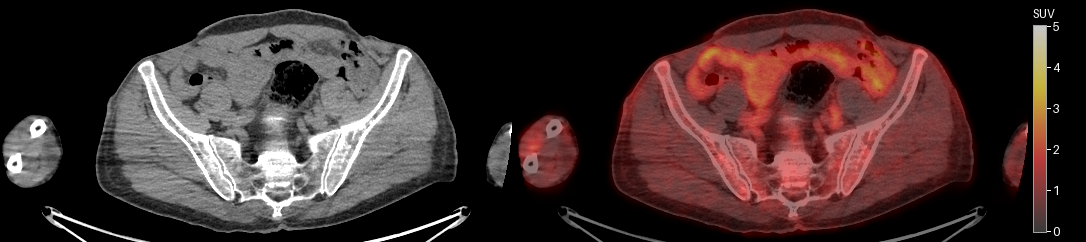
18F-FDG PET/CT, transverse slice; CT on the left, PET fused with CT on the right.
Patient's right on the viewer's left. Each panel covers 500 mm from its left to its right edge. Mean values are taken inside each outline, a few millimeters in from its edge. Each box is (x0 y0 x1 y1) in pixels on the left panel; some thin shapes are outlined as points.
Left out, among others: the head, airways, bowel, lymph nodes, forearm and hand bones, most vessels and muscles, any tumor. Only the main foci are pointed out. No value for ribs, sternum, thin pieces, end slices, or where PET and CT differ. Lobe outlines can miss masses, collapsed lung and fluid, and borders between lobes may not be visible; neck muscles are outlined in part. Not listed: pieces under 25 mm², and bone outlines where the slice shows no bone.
The slice passes through the pelvis.
Outlined structures:
- Left iliac artery: (315 105 323 114)
- Left iliac vein: (310 114 327 128)
- Right iliac vein: (223 114 238 125)
- Left deep back muscles: (291 203 309 214)
- Right deep back muscles: (243 200 271 216); SUVmean about 1.1
- Left gluteus maximus: outline 418,148 425,149 429,155 428,165 423,171 342,210 329,212 326,209 337,195 361,176; SUVmean about 0.8
- Right gluteus maximus: (123 162 236 218); SUVmean about 0.8
- Left gluteus medius: (358 73 432 167); SUVmean about 0.8
- Right gluteus medius: (117 97 198 175); SUVmean about 0.8
- Left gluteus minimus: outline 404,88 405,96 399,109 386,124 375,129 375,126
- Right gluteus minimus: outline 138,81 150,107 180,147 158,132 146,118 136,93; SUVmean about 0.8
- Left iliopsoas: (319 65 392 122); SUVmean about 0.6
- Right iliopsoas: (161 82 230 132); SUVmean about 0.6
- Left ilium: outline 400,50 408,51 411,57 394,101 364,137 341,184 332,194 326,193 324,180 341,127 362,119 376,106 393,76; SUVmean about 1.2
- Right ilium: outline 146,61 151,62 156,83 174,116 193,132 209,138 211,151 231,184 231,198 225,199 214,190 189,148 160,121 138,70; SUVmean about 1.2
- Sacrum: (210 130 339 215) and (265 117 281 131); SUVmean about 1.3